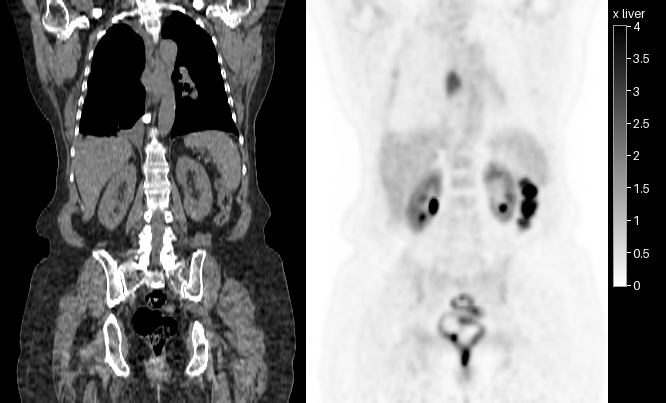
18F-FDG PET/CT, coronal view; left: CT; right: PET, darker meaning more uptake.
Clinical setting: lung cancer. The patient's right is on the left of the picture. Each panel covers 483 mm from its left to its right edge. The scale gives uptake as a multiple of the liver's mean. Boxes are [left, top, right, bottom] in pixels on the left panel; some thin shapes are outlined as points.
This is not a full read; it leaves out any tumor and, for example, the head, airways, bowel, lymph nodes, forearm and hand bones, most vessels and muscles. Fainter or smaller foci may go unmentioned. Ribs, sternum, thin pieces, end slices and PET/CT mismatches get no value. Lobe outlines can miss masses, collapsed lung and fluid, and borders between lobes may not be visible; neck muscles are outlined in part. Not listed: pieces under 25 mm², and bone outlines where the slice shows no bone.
The plane lies in the back part of the trunk.
| Structure | Location | Uptake |
|---|---|---|
| right adrenal | [132, 153, 135, 158] | - |
| left kidney | [176, 156, 212, 221] | about 1.6 x liver |
| right kidney | [97, 162, 135, 230] | about 2.0 x liver |
| liver | [74, 137, 132, 221] | mean uptake on this slice 1.0 times the whole liver's mean |
| lower lobe of the left lung | [171, 62, 236, 136] and [172, 69, 180, 80] | about 0.3 x liver |
| lower lobe of the right lung | [79, 66, 143, 136] | about 0.4 x liver |
| upper lobe of the left lung | [162, 12, 218, 68] | about 0.2 x liver |
| upper lobe of the right lung | [87, 25, 143, 83] | about 0.4 x liver |
| spleen | [184, 131, 240, 186] | about 0.9 x liver |
| aorta | [158, 41, 176, 133] | about 0.8 x liver |
| pulmonary artery | [180, 69, 188, 80] | - |
| left gluteus maximus | [220, 281, 263, 396] | about 0.2 x liver |
| right gluteus maximus | [56, 294, 82, 399] | about 0.3 x liver |
| left gluteus medius | [203, 256, 221, 305] | about 0.3 x liver |
| right gluteus medius | [76, 256, 104, 308] | about 0.4 x liver |
| left psoas muscle | [172, 181, 185, 227] | about 0.2 x liver |
| right psoas muscle | [126, 184, 142, 230] | about 0.4 x liver |
| left pelvic bone | [186, 322, 207, 377] | about 0.6 x liver |
| left iliac bone | [184, 250, 205, 302] | about 0.7 x liver |
| right pelvic bone | [103, 316, 129, 377] | about 0.7 x liver |
| right iliac bone | [92, 250, 123, 305] | about 0.8 x liver |
| sacrum | [118, 259, 163, 296] and [163, 262, 186, 296] | about 0.7 x liver |
| left clavicle | [194, 0, 202, 8] | - |
| right clavicle | [93, 9, 100, 18] | - |
| left humerus | [226, 0, 250, 18] | about 0.2 x liver |
| right humerus | [43, 0, 69, 33] | about 0.4 x liver |
| left scapula | [207, 6, 239, 27] | about 0.5 x liver |
| right scapula | outline 82,16 87,19 87,27 75,27 72,33 66,37 66,40 60,40 57,34 63,34 67,30 71,19 81,19 | - |
| vertebrae (parts of 11 levels) | [136, 0, 154, 8] and [130, 3, 133, 5] and [140, 6, 158, 21] and [144, 16, 160, 30] and [152, 31, 158, 40] and [148, 137, 162, 149] and [144, 150, 167, 168] and [144, 169, 168, 186] and [144, 187, 168, 205] and [144, 209, 151, 221] and [164, 212, 172, 221] and [139, 225, 151, 243] and [163, 228, 176, 243] and [128, 241, 149, 258] and [161, 244, 173, 261] | about 0.7 x liver |
| right ribs | [112, 12, 124, 21] and [97, 31, 105, 40] and [89, 50, 92, 58] and [85, 66, 88, 74] and [82, 81, 85, 90] and [78, 97, 82, 105] and [76, 109, 80, 118] and [75, 128, 77, 136] and [71, 147, 73, 155] and [70, 175, 72, 180] | - |
| left ribs | [172, 6, 184, 11] and [196, 19, 203, 27] and [213, 37, 215, 43] and [218, 56, 221, 61] and [221, 69, 225, 77] and [225, 84, 228, 93] and [228, 97, 232, 105] and [232, 112, 235, 121] and [240, 137, 242, 143] and [243, 166, 245, 174] | - |
On PET there is increased uptake at [183, 169, 195, 177] and [192, 191, 206, 215], in or next to the left kidney (brightest of these: peak above the display maximum of 4 x liver). Increased uptake in or close to the right kidney lies at [103, 197, 132, 227], [111, 194, 120, 202] and [119, 178, 131, 190]; highest among them: peak above the display maximum of 4 x liver.
Focal uptake in the chest, near the midline, next to the lower lobe of the right lung, at [140, 72, 155, 96]: up to 2.7 x liver.
There is increased uptake outside the named organs at [160, 300, 173, 315], [153, 319, 165, 324] and [154, 297, 158, 299] (brightest of these: up to 3.0 x liver). Uptake is also increased at [212, 178, 231, 227], [139, 334, 163, 368] and [166, 331, 176, 343] (brightest of these: peak above the display maximum of 4 x liver).